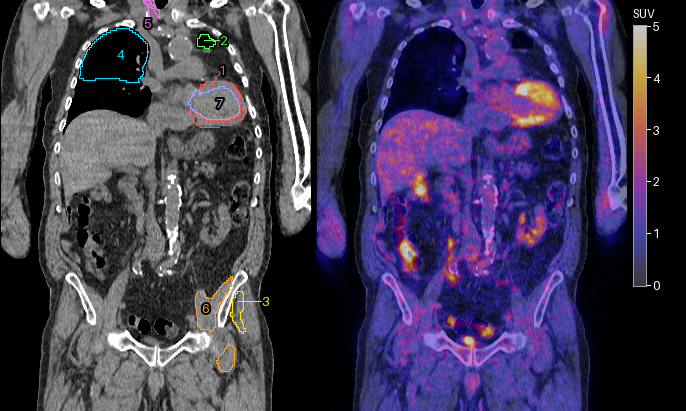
FDG PET/CT, coronal view; CT on the left, PET fused with CT on the right.
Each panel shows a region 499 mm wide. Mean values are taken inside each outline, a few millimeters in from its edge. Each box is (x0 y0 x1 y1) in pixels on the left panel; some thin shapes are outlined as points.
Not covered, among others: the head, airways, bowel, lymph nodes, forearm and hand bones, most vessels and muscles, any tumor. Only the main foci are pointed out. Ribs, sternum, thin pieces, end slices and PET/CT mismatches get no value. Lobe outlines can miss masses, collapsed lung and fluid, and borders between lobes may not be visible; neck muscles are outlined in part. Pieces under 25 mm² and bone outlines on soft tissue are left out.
The plane lies in the middle of the trunk.
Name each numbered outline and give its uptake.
1: heart muscle, mean SUV 3.3
2: upper lobe of the left lung
3: left gluteus minimus, mean SUV 0.9
4: upper lobe of the right lung, mean SUV 0.5
5: right lobe of the thyroid
6: left iliopsoas muscle, mean SUV 1.2
7: left ventricle, mean SUV 2.7
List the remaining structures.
Left adrenal: (185 178 198 189)
Bladder: (144 336 159 344)
Left kidney: (200 205 229 247); mean SUV 2.6
Liver: (59 111 154 196); mean SUV 1.9 away from the focus
Lower lobe of the right lung: (68 79 144 123); mean SUV 0.3
Middle lobe of the right lung: (94 79 149 106); mean SUV 0.6
Pancreas: (195 161 215 177) and (134 193 142 205); mean SUV 1.4
Stomach with its contents: (171 131 213 159); mean SUV 1.6
Left lobe of the thyroid: (167 0 176 7) and (160 9 164 18)
Left atrium: (171 90 176 98)
Right atrium: (150 101 187 127); mean SUV 1.2
Aorta: (165 178 180 252) and (168 38 190 61) and (183 88 191 98); mean SUV 1.5
Left common iliac artery: (158 255 176 275)
Left iliac artery: (186 313 194 318)
Right common iliac artery: (132 259 140 273)
Right iliac artery: (119 302 125 307)
Left common iliac vein: (151 253 158 265)
Left iliac or femoral vein: (188 319 196 327)
Right common iliac vein: (141 246 153 258)
Right iliac or femoral vein: (117 313 121 324)
IVC: (145 203 161 247) and outline 150,122 161,129 161,134 154,137 154,151 150,151 149,149 144,153 143,150 153,134 149,127 and (143 165 154 183); mean SUV 1.5
Portal or splenic vein: (122 165 140 174) and (192 171 196 175)
Pulmonary artery: (165 56 203 78); mean SUV 1.3
Left gluteus medius: (242 293 255 327); mean SUV 1.1
Right gluteus medius: (57 297 67 324); mean SUV 1.4
Right gluteus minimus: (68 287 79 322); mean SUV 0.9
Right iliopsoas muscle: (84 278 123 335) and (77 343 93 363); mean SUV 1.4
Left acetabulum and pubis: (157 332 208 367); mean SUV 1.6
Left iliac bone: outline 238,270 245,272 246,279 235,289 224,324 223,326 218,326 218,310 228,294 232,286 232,280; mean SUV 1.3
Right acetabulum and pubis: outline 124,330 136,342 142,343 147,347 153,347 154,365 151,367 132,348 120,350 114,344 108,342 108,334 112,332 113,334 121,334; mean SUV 1.7
Right iliac bone: outline 68,272 73,272 81,283 95,313 95,322 93,324 90,324 86,318 86,312 77,289 65,279; mean SUV 1.7
Left clavicle: (211 0 226 7) and (171 9 180 20)
Right clavicle: (90 0 103 7) and (146 13 148 20); mean SUV 0.7
Left humerus: outline 264,0 282,0 288,8 284,21 285,37 293,73 296,100 309,148 309,170 301,184 303,188 307,188 303,200 293,200 291,194 291,188 296,179 296,160 277,67 274,30 265,15 259,12; mean SUV 1.0
Right humerus: (34 0 49 20); mean SUV 1.2
Left scapula: (246 6 254 16)
Right scapula: (61 8 72 18); mean SUV 1.2
Right ribs: (115 21 133 27) and (97 28 107 33) and (82 41 89 50) and (75 60 81 68) and (70 77 76 87) and (65 98 70 110) and (59 120 64 130) and (54 143 59 151) and (55 173 59 183) and (56 206 58 211)
Left ribs: (192 19 205 25) and (212 30 220 35) and (228 45 234 55) and (235 64 241 72) and (242 77 246 87) and (249 107 254 117) and (255 126 260 138) and (256 148 260 157) and (254 173 259 183) and (252 197 256 205)
There is a focus of increased uptake over the liver (SUV up to 4.5 here), at (102 176 104 179).
There is increased uptake outside the named organs at (83 242 98 262), (168 328 173 335), (132 317 134 322) and (134 276 137 279) (highest among them: peak above the display maximum of SUV 5). Uptake is also increased at (99 182 109 194) (peak above the display maximum of SUV 5).